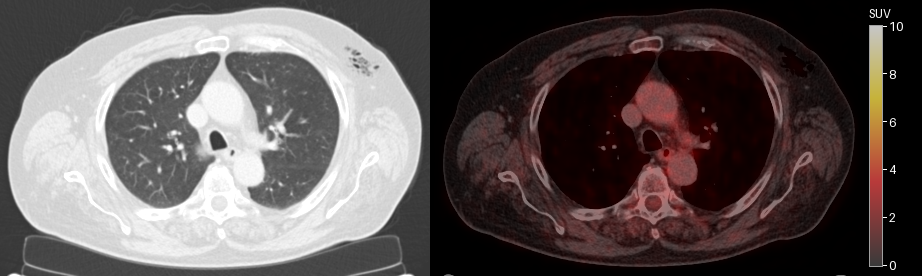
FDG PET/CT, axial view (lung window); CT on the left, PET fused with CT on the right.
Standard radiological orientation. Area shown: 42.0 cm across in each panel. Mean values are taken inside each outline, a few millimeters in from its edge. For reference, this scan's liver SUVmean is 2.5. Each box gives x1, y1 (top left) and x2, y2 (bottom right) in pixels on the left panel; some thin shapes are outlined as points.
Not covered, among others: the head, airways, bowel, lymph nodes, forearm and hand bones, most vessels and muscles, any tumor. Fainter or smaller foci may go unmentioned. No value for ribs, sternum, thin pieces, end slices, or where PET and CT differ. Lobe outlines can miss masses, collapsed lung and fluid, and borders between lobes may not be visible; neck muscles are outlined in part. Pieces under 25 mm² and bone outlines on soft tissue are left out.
Thoracic level.
Left lower lobe, x1=248 y1=166 x2=325 y2=209, SUVmean 0.6, well below the liver. Left upper lobe x1=225 y1=52 x2=339 y2=169: SUVmean 0.5, well below the liver. Right upper lobe x1=104 y1=52 x2=219 y2=208: SUVmean 0.5, well below the liver. Aorta, x1=203 y1=83 x2=244 y2=125 and x1=234 y1=153 x2=264 y2=185, SUVmean 1.8, below the liver. Left deep back muscles, x1=226 y1=218 x2=270 y2=239, SUVmean 0.9. The right deep back muscles are at x1=174 y1=218 x2=214 y2=243, SUVmean 1.1. The left scapula is at outline 372,152 376,152 378,158 362,169 358,177 357,189 330,216 327,216 331,208 353,191 360,166 367,155. Right scapula at outline 71,171 81,174 91,199 106,212 115,214 129,227 128,233 122,230 121,223 116,217 102,211 89,200 87,190 82,183 75,180 69,181 65,178 64,175. The sternum is at x1=197 y1=36 x2=228 y2=52. Vertebrae (parts of two levels), x1=183 y1=170 x2=247 y2=223 and x1=218 y1=229 x2=224 y2=237, SUVmean 1.4. Right ribs: outline 112,84 113,91 103,115 102,125 97,131 95,124 97,123 98,106 104,93 108,91 and x1=98 y1=157 x2=117 y2=191 and outline 200,189 201,190 201,198 200,200 196,202 189,203 185,207 185,211 182,213 180,213 179,212 179,207 178,206 177,208 175,208 173,211 171,212 171,213 173,214 172,214 170,217 166,217 165,219 145,219 144,217 141,217 140,215 138,214 138,212 139,212 140,210 145,210 146,209 170,209 171,207 180,206 195,196. Left ribs at outline 328,72 334,75 344,92 347,103 347,126 340,114 and outline 332,172 334,177 324,196 304,213 294,217 289,216 294,214 303,201 325,183 and x1=236 y1=191 x2=248 y2=204.